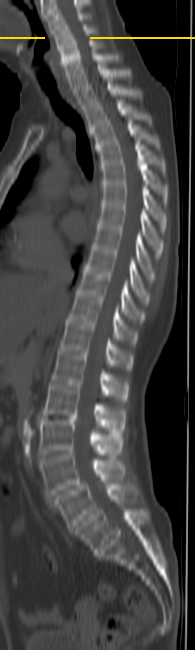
Sagittal CT along the spine; the yellow line, broken over the vertebra, marks the level of the next picture.
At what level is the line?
Level: C4.
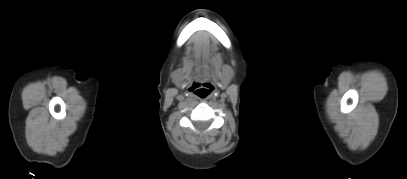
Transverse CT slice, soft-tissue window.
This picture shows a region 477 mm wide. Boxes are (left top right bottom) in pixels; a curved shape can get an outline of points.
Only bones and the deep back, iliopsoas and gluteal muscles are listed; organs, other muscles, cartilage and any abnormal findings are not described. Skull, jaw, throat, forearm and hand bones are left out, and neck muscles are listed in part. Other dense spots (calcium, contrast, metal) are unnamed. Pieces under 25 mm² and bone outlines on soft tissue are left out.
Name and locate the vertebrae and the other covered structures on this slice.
The C4 vertebra is at (181 103 224 119) and (210 118 222 128). Part of C5 at (180 117 193 129). The left humerus is at (341 90 358 112). Right humerus: (50 97 64 119).